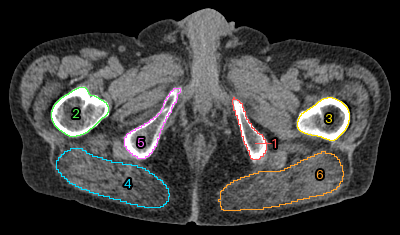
Axial CT, soft-tissue window.
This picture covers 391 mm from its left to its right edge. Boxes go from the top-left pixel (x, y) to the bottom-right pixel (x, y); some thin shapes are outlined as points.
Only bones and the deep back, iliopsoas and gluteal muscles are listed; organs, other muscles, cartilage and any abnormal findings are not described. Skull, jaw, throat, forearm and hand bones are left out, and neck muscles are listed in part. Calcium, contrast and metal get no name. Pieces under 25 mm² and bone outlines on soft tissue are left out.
Pelvis.
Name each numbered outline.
1: left ischiopubic ramus and ischium
2: right femur
3: left femur
4: right gluteus maximus
5: right ischiopubic ramus and ischium
6: left gluteus maximus
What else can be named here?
Right iliopsoas muscle: (89, 79) to (99, 89)